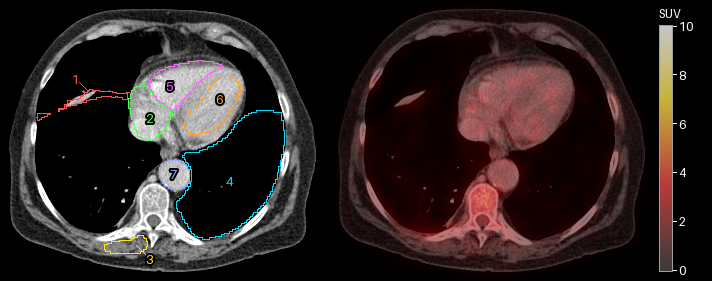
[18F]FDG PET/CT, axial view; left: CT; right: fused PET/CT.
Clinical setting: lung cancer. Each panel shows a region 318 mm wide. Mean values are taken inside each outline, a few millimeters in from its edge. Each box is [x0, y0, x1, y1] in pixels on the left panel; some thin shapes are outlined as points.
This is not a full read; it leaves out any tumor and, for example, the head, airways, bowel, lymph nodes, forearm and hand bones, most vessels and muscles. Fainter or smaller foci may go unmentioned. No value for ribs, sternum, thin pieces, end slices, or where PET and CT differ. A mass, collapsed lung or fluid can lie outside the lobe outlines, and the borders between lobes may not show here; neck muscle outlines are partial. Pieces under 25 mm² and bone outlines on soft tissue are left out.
Chest.
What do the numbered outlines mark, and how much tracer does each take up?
1: right middle lobe
2: right atrium, SUVmean about 1.8
3: right deep back muscles, SUVmean about 1.2
4: left lower lobe, SUVmean about 0.5
5: right ventricle, SUVmean about 1.6
6: left ventricle, SUVmean about 1.7
7: aorta, SUVmean about 1.8
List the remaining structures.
Right lower lobe: [36, 100, 160, 233]; SUVmean about 0.6
Left upper lobe: outline 210,43 243,50 257,61 272,84 280,111 256,109 244,114 247,106 244,75 226,55 211,48; SUVmean about 0.3
Myocardium: outline 222,67 230,67 244,78 246,99 243,109 223,139 210,145 197,145 188,139 177,123 176,110 197,84; SUVmean about 1.4
Inferior vena cava: [130, 121, 140, 139]
Left deep back muscles: [156, 237, 200, 259]; SUVmean about 1.0
Vertebrae (parts of two levels): [128, 184, 173, 237] and [148, 232, 158, 245]; SUVmean about 3.6
Right ribs: [40, 70, 53, 88] and [31, 123, 36, 145] and [37, 183, 59, 219] and [99, 216, 137, 240]
Left ribs: [279, 93, 289, 120] and [281, 152, 287, 176] and [231, 206, 266, 240] and [168, 214, 202, 244]